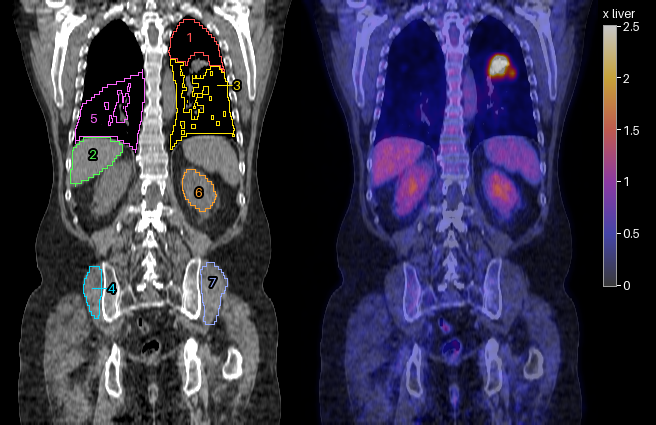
18F-FDG PET/CT, coronal slice; left: CT; right: fused PET/CT.
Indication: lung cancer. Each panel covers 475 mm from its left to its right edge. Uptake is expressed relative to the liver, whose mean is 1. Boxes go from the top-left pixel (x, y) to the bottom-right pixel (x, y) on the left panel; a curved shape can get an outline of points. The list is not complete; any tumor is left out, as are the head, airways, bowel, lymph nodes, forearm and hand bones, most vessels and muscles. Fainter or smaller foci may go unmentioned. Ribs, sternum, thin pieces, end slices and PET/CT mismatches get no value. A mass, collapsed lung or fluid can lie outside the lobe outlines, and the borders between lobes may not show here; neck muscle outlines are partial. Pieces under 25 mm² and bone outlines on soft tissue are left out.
The plane lies in the back part of the trunk.
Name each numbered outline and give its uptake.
1: left upper lobe, mean uptake 0.2 times the liver's
2: liver, here 1.0 times the whole liver's mean
3: left lower lobe, mean uptake 0.3 times the liver's
4: right gluteus medius, mean uptake 0.3 times the liver's
5: right lower lobe, mean uptake 0.4 times the liver's
6: left kidney, mean uptake 1.1 times the liver's
7: left gluteus medius, mean uptake 0.3 times the liver's
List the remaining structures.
Right kidney: (94, 162) to (131, 215); mean uptake 1.1 times the liver's
Right upper lobe: (83, 22) to (142, 102); mean uptake 0.3 times the liver's
Spleen: (183, 137) to (239, 186); mean uptake 0.8 times the liver's
Aorta: (162, 69) to (175, 118)
Left deep back muscles: (158, 231) to (188, 268) and (157, 0) to (169, 11); mean uptake 0.4 times the liver's
Right deep back muscles: (113, 234) to (141, 280) and (129, 0) to (144, 15); mean uptake 0.3 times the liver's
Left gluteus maximus: (228, 300) to (256, 365) and (243, 381) to (247, 390); mean uptake 0.3 times the liver's
Right gluteus maximus: (45, 294) to (85, 424); mean uptake 0.3 times the liver's
Left ilium: (183, 259) to (200, 318); mean uptake 0.5 times the liver's
Left hip bone: (184, 337) to (200, 396); mean uptake 0.3 times the liver's
Right ilium: (102, 262) to (118, 321); mean uptake 0.6 times the liver's
Right hip bone: (105, 344) to (121, 396); mean uptake 0.3 times the liver's
Sacrum: (118, 287) to (162, 315) and (165, 281) to (183, 311) and (137, 284) to (145, 290) and (154, 281) to (162, 286); mean uptake 0.4 times the liver's
Left femur: (223, 350) to (241, 380)
Left humerus: (236, 0) to (250, 5)
Right humerus: (46, 0) to (65, 8)
Left scapula: outline (225, 0) (235, 0) (236, 3) (241, 3) (242, 6) (248, 6) (248, 33) (255, 66) (253, 99) (250, 99) (249, 96) (247, 69) (236, 28) (227, 18) (224, 18) (223, 15) (217, 15) (215, 11) (215, 6) (222, 6); mean uptake 0.4 times the liver's
Right scapula: outline (66, 3) (71, 6) (75, 16) (85, 16) (85, 18) (81, 24) (75, 24) (71, 33) (68, 34) (63, 68) (60, 75) (62, 105) (57, 105) (52, 80) (56, 31) (60, 30) (59, 22) (56, 21) (56, 12); mean uptake 0.5 times the liver's
Vertebrae (parts of 17 levels): (146, 0) to (155, 8) and (127, 3) to (135, 11) and (169, 3) to (173, 5) and (143, 12) to (158, 21) and (155, 16) to (169, 27) and (134, 19) to (147, 30) and (142, 28) to (163, 49) and (145, 50) to (162, 65) and (146, 66) to (160, 80) and (146, 81) to (160, 93) and (146, 94) to (159, 108) and (145, 109) to (161, 121) and (140, 122) to (162, 136) and (139, 141) to (166, 158) and (139, 159) to (167, 177) and (141, 181) to (149, 193) and (157, 181) to (164, 193) and (129, 200) to (172, 230) and (135, 222) to (140, 230) and (161, 222) to (165, 230) and (117, 225) to (121, 230) and (142, 231) to (157, 246) and (132, 244) to (134, 249) and (142, 250) to (155, 268) and (143, 269) to (156, 280); mean uptake 0.6 times the liver's
Right ribs: (104, 3) to (122, 18) and (123, 16) to (132, 24) and (88, 28) to (98, 36) and (135, 31) to (142, 43) and (80, 47) to (87, 55) and (141, 47) to (143, 52) and (78, 62) to (85, 71) and (75, 78) to (82, 86) and (75, 91) to (82, 102) and (72, 109) to (78, 121) and (69, 131) to (73, 143) and (66, 159) to (70, 171) and (65, 191) to (69, 199) and (74, 216) to (76, 221)
Left ribs: (181, 6) to (200, 15) and (173, 16) to (180, 21) and (208, 25) to (218, 33) and (162, 31) to (170, 40) and (219, 41) to (227, 49) and (164, 47) to (166, 55) and (224, 59) to (231, 68) and (228, 75) to (235, 83) and (230, 91) to (236, 99) and (233, 109) to (238, 121) and (237, 131) to (242, 143) and (240, 162) to (244, 174) and (240, 194) to (244, 202)
Focal uptake in the left lung field, in or next to the left upper lobe, at (187, 53) to (213, 77): peak over 2.5 x liver, where the scale ends.